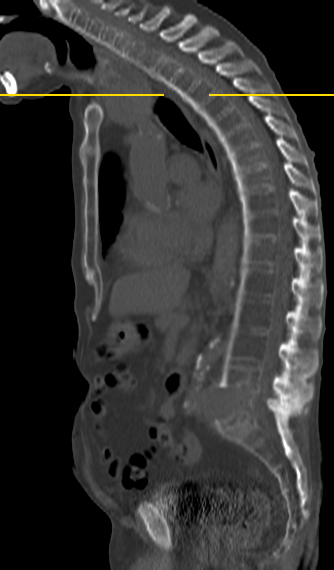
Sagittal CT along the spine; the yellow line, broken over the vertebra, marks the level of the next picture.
The line crosses the T4 vertebral body.
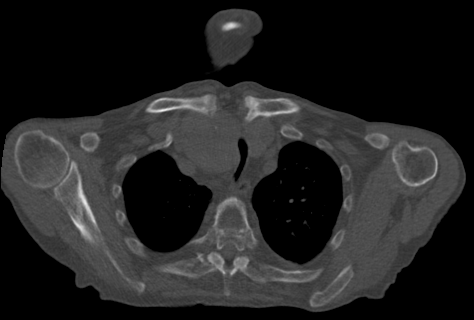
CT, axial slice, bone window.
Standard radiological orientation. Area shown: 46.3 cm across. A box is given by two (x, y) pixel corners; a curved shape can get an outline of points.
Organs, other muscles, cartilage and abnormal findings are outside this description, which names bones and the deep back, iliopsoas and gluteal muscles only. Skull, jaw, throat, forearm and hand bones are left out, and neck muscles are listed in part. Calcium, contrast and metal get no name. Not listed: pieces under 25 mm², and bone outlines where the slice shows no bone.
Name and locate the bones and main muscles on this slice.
On this slice:
- Part of T3: (218, 197)-(242, 209)
- T4 vertebra: (214, 207)-(248, 233)
- Part of T5: outline (211, 253) (217, 253) (222, 257) (223, 270) (228, 273) (234, 269) (234, 259) (237, 257) (239, 258) (236, 261) (240, 264) (243, 260) (241, 256) (247, 257) (248, 261) (247, 264) (240, 264) (231, 275) (224, 277) (223, 273) (214, 264) (212, 266) (209, 261) and (217, 234)-(243, 250)
- Part of T6: (238, 265)-(262, 280) and (194, 264)-(214, 277)
- Left 1st rib: (281, 125)-(302, 138)
- Left 2nd rib: (317, 141)-(331, 147)
- Left 3rd rib: (340, 165)-(350, 180)
- Left 4th rib: (343, 196)-(351, 212)
- Left 5th rib: (331, 230)-(344, 249)
- Left 6th rib: (264, 267)-(322, 281)
- Right 1st rib: (149, 134)-(171, 149)
- Right 2nd rib: (117, 156)-(136, 169)
- Right 3rd rib: (114, 185)-(120, 196)
- Right 4th rib: (117, 210)-(125, 224)
- Right 5th rib: (126, 239)-(143, 255) and (195, 234)-(207, 242)
- Right 6th rib: (161, 262)-(191, 275)
- Left clavicle: (244, 96)-(300, 121)
- Right clavicle: (146, 95)-(215, 115)
- Left humerus: (391, 140)-(437, 187)
- Right humerus: (14, 130)-(70, 188)
- Left scapula: outline (347, 263) (351, 266) (352, 274) (342, 289) (325, 303) (312, 306) (312, 294) (327, 287) and (365, 133)-(388, 147)
- Right scapula: outline (90, 132) (97, 135) (99, 143) (93, 151) (82, 155) (83, 190) (105, 247) (128, 278) (143, 283) (140, 291) (120, 277) (106, 255) (92, 249) (64, 204) (54, 196) (54, 186) (68, 171) (71, 157) (80, 151) (81, 136)
- Left deep back muscles: (234, 276)-(263, 297)
- Right deep back muscles: (192, 273)-(220, 292)